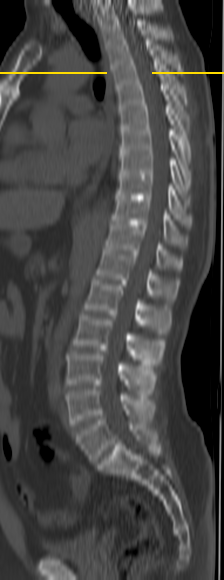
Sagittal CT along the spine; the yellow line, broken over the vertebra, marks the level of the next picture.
The slice is at T4.
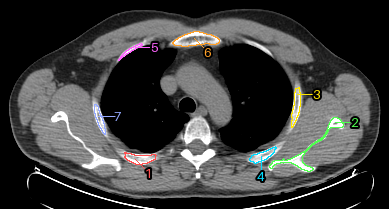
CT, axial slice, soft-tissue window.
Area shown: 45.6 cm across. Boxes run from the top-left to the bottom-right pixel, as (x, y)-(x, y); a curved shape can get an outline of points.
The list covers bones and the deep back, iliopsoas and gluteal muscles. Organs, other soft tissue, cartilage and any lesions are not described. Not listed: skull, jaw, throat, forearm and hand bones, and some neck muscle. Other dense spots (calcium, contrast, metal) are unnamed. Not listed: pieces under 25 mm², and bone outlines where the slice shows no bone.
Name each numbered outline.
1: right 4th rib
2: left scapula
3: left 3rd rib
4: left 4th rib
5: right 2nd rib
6: sternum
7: right 3rd rib
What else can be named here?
T4 vertebra: (184, 118)-(210, 144) and (181, 150)-(214, 168)
Left 2nd rib: (248, 41)-(270, 55)
Right scapula: outline (58, 111) (66, 114) (70, 131) (75, 136) (98, 155) (117, 160) (119, 168) (110, 163) (101, 163) (93, 167) (84, 166) (92, 160) (92, 155) (71, 135) (63, 120) (52, 120) (52, 116)
Left deep back muscles: (202, 160)-(230, 181)
Right deep back muscles: (162, 159)-(193, 181)